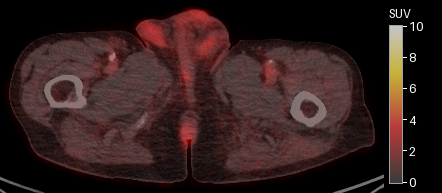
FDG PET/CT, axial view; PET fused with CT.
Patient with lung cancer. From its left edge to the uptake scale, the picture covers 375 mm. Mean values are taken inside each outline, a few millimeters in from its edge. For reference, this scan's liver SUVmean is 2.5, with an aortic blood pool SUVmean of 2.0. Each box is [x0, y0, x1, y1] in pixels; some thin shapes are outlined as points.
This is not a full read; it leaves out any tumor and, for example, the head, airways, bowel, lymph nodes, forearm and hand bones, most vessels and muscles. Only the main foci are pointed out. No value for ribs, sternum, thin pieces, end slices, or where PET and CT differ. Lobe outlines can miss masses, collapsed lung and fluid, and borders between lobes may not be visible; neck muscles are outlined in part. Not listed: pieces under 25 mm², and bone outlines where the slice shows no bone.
Upper thighs.
Left gluteus maximus, [229, 136, 328, 169], mean SUV 1.0. Right gluteus maximus [58, 121, 149, 163]: mean SUV 0.8. Left femur [290, 91, 325, 126]: mean SUV 0.6. Right femur [44, 74, 86, 108]: mean SUV 0.8.